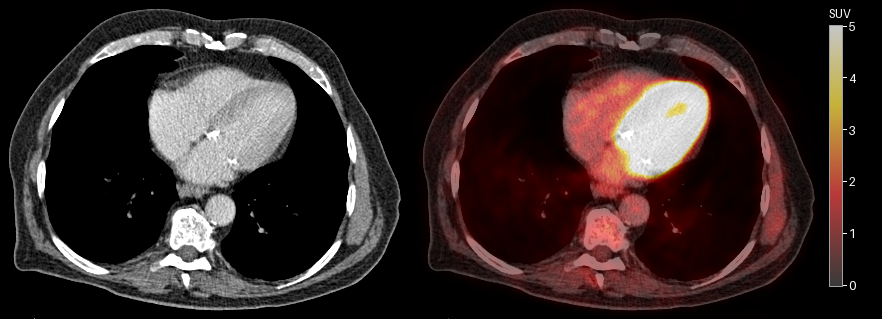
[18F]FDG PET/CT, axial slice; left: CT; right: fused PET/CT.
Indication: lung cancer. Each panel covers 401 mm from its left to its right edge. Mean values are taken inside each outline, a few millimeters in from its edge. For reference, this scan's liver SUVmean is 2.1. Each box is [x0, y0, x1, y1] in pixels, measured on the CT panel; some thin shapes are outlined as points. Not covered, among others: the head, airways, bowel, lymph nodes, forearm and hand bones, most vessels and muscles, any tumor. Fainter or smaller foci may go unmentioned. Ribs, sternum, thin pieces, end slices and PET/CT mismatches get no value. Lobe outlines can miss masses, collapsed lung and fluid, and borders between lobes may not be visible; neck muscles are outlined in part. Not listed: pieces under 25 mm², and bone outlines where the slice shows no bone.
Chest.
[{"structure": "left lower lobe", "location": "[221, 140, 348, 280]", "uptake": "SUVmean 0.4, well below the liver"}, {"structure": "right lower lobe", "location": "[46, 139, 177, 261]", "uptake": "SUVmean 0.4, well below the liver"}, {"structure": "right middle lobe", "location": "[50, 47, 180, 155]", "uptake": "SUVmean 0.2, well below the liver"}, {"structure": "left upper lobe", "location": "[270, 57, 345, 153]", "uptake": "SUVmean 0.3, well below the liver"}, {"structure": "myocardium", "location": "outline 263,80 282,80 291,85 299,100 297,119 285,143 268,163 249,172 236,172 233,167 262,153 283,129 289,116 289,94 280,87 266,87 250,96 234,116 208,136 204,133 204,125 230,97", "uptake": "above SUV 5, the top of the scale"}, {"structure": "left atrium", "location": "[180, 140, 232, 183]", "uptake": "SUVmean 3.3, above the liver"}, {"structure": "right atrium", "location": "[147, 90, 200, 161]", "uptake": "SUVmean 1.4, below the liver"}, {"structure": "left ventricle", "location": "[209, 88, 289, 166]", "uptake": "above SUV 5, the top of the scale"}, {"structure": "right ventricle", "location": "[175, 65, 265, 127]", "uptake": "SUVmean 1.8, similar to the liver"}, {"structure": "aorta", "location": "[206, 194, 235, 226]", "uptake": "SUVmean 1.2, below the liver"}, {"structure": "left deep back muscles", "location": "[192, 273, 239, 295]", "uptake": "SUVmean 0.8"}, {"structure": "right deep back muscles", "location": "[130, 268, 180, 289]", "uptake": "SUVmean 0.9"}, {"structure": "sternum", "location": "[202, 36, 226, 49]"}, {"structure": "vertebrae (parts of two levels)", "location": "[170, 212, 210, 250] and [150, 253, 209, 270] and [183, 274, 188, 284]", "uptake": "SUVmean 1.6"}, {"structure": "right ribs", "location": "[90, 48, 109, 62] and [49, 99, 63, 129] and [38, 162, 45, 196] and outline 53,237 90,264 108,272 95,273 78,266 61,252"}, {"structure": "left ribs", "location": "[312, 68, 331, 93] and [347, 130, 356, 163] and [347, 185, 354, 215] and outline 338,242 337,249 316,272 288,286 276,287 297,281 308,273 310,268"}]